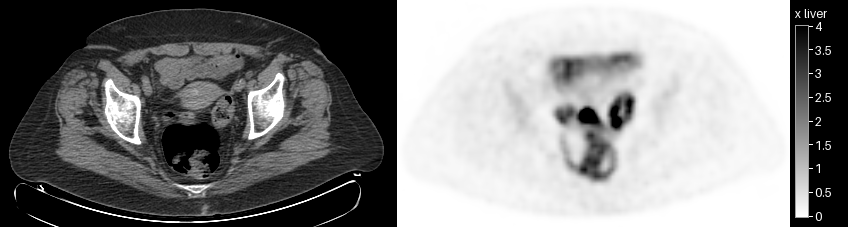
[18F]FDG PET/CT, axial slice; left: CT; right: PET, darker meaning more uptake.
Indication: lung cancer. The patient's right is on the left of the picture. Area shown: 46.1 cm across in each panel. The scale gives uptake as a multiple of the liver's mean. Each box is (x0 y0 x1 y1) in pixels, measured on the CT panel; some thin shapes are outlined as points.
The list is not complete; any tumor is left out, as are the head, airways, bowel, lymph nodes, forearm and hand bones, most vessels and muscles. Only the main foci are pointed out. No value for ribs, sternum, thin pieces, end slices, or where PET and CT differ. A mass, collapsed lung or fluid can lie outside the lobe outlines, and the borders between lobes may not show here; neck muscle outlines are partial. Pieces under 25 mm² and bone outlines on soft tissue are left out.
The slice passes through the pelvis.
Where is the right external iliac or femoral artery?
At (142 77 148 84).
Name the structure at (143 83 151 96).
Right external iliac or femoral vein.
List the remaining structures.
Left gluteus minimus: (280 71 298 124); mean uptake 0.2 times the liver's
Left gluteus maximus: outline 321,121 325,123 327,134 327,143 321,153 241,190 229,192 221,189 221,185 241,165 280,145 307,126; mean uptake 0.3 times the liver's
Left external iliac vein: (234 81 244 91)
Sacrum: (175 183 215 192)
Right gluteus medius: (58 86 90 134); mean uptake 0.4 times the liver's
Left ilium and acetabulum: (248 74 283 138); mean uptake 0.5 times the liver's
Right iliopsoas: (104 66 138 95); mean uptake 0.4 times the liver's
Left gluteus medius: (294 74 324 127); mean uptake 0.3 times the liver's
Right gluteus maximus: outline 66,130 144,167 168,184 173,194 160,196 142,191 67,160 60,152 60,143; mean uptake 0.3 times the liver's
Left iliopsoas: (249 57 283 88); mean uptake 0.3 times the liver's
Left external iliac or femoral artery: (241 77 245 84)
Right gluteus minimus: outline 91,79 96,81 96,96 111,132 102,127 88,103 87,85; mean uptake 0.4 times the liver's
Right ilium and acetabulum: (105 80 139 143); mean uptake 0.7 times the liver's
There is increased uptake at (159 106 215 179), (211 94 237 130), (156 58 192 82) and (201 55 235 67) (highest among them: peak above 4 times the liver's mean, the top of the scale).